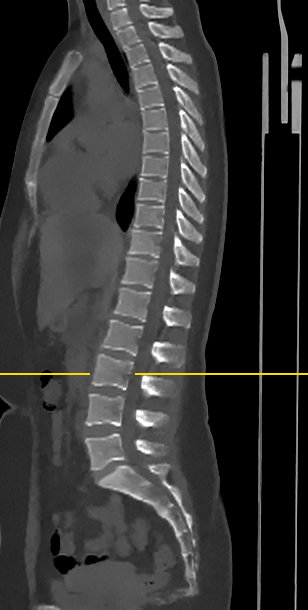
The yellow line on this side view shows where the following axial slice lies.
The line runs through the body of L3.
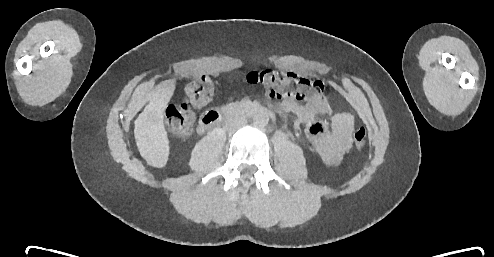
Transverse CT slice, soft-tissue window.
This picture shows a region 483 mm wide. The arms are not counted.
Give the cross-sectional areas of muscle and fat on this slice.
Skeletal muscle: 141 cm², mean density 41 HU
Subcutaneous fat: 241 cm², mean density -106 HU
Visceral fat: 101 cm²